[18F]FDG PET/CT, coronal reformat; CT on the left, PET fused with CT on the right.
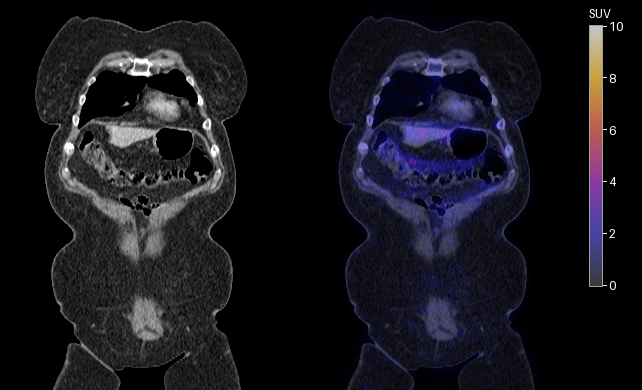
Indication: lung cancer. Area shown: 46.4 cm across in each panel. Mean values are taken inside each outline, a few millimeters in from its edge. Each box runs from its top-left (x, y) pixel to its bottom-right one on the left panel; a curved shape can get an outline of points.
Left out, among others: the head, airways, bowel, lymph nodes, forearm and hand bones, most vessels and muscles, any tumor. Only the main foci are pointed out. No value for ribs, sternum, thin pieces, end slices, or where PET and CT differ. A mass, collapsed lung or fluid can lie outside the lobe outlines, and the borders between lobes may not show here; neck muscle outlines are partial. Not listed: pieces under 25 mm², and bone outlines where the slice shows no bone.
The plane lies in the front part of the trunk.
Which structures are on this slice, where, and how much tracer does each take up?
Liver: (109, 126) to (157, 147). Middle lobe of the right lung, (79, 86) to (141, 123), mean SUV 0.4. Upper lobe of the left lung, (148, 71) to (196, 106), mean SUV 0.3. Upper lobe of the right lung (93, 71) to (144, 89): mean SUV 0.4. Stomach with its contents (153, 126) to (193, 156): mean SUV 0.4. Right ventricle, (149, 94) to (178, 119), mean SUV 1.4. Sternum: (131, 58) to (149, 76). Right ribs: (88, 79) to (94, 83) and (79, 96) to (85, 104) and (73, 116) to (78, 125) and (65, 142) to (72, 151). Left ribs: (186, 77) to (192, 85) and (197, 96) to (202, 106) and (203, 120) to (209, 128) and (211, 144) to (216, 155).